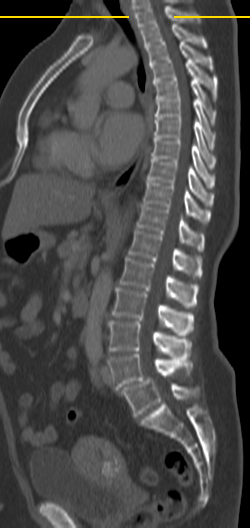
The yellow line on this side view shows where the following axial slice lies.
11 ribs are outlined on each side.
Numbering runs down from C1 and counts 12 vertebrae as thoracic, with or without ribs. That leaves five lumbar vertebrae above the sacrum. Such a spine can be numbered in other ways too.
Level: T1.
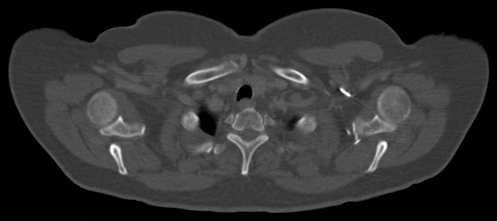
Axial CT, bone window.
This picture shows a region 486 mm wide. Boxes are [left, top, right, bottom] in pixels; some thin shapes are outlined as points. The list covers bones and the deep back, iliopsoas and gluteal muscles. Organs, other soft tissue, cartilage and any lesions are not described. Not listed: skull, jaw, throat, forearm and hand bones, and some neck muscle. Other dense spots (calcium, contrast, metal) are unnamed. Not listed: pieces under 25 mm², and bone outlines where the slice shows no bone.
The T1 vertebra is at outline 227,134 236,134 246,142 251,142 263,134 268,136 266,141 252,151 245,175 241,173 243,154 234,142 227,139 and [232, 108, 263, 132]. Part of T2: [214, 145, 223, 153]. Left 1st rib at [296, 117, 315, 133]. Right 1st rib: [183, 112, 198, 130]. The right 2nd rib is at [196, 141, 215, 151]. Left clavicle: [271, 66, 308, 84]. Right clavicle at [185, 61, 237, 84]. The left humerus is at [377, 87, 410, 123]. Right humerus at [87, 92, 117, 125]. Left scapula at [353, 113, 398, 172]. The right scapula is at outline 118,114 128,124 144,126 142,134 122,145 126,174 120,173 109,151 114,139 97,129. Left deep back muscles: [254, 146, 282, 173]. Right deep back muscles: [214, 146, 241, 171].